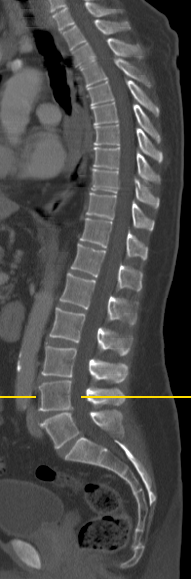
The yellow line on this side view shows where the following axial slice lies.
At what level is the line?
Level: L4.
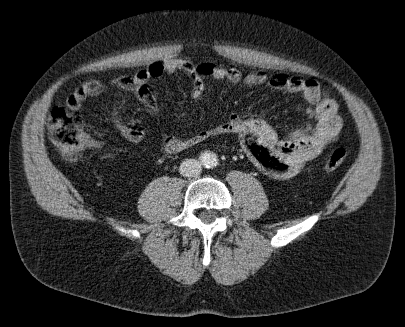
CT, axial slice, soft-tissue window.
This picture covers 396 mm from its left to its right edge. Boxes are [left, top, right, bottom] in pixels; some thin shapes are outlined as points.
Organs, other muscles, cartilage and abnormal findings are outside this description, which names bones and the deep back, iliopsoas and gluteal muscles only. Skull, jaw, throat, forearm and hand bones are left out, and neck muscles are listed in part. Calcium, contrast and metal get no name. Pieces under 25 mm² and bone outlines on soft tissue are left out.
[{"structure": "L4 vertebra", "location": "outline 205,178 221,182 230,201 229,207 200,206 192,210 192,214 205,225 219,218 226,221 222,231 217,229 210,236 206,264 203,263 205,239 199,228 179,226 170,221 183,211 188,187 197,179"}, {"structure": "left ilium", "location": "outline 311,216 316,216 316,220 309,229 287,243 278,246 271,243 271,239 279,230 299,224"}, {"structure": "left deep back muscles", "location": "[214, 233, 269, 281]"}, {"structure": "right deep back muscles", "location": "[145, 230, 201, 280]"}, {"structure": "left psoas", "location": "[228, 173, 266, 217]"}, {"structure": "right psoas", "location": "[140, 178, 182, 220]"}]